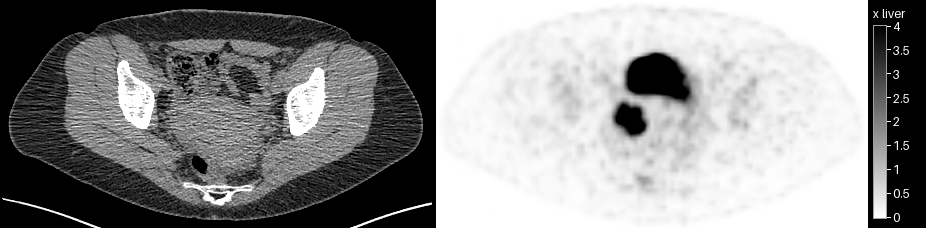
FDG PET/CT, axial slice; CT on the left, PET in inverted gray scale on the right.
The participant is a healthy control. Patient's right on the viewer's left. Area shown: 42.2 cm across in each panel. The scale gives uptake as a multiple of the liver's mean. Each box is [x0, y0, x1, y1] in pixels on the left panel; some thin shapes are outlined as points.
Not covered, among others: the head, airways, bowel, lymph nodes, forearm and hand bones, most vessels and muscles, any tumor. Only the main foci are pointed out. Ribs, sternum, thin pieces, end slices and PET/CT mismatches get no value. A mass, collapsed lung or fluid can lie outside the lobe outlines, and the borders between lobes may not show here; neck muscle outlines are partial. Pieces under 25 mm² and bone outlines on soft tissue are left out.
The slice passes through the pelvis.
Left external iliac or femoral artery: [278, 69, 284, 75]. Left external iliac or femoral vein at [271, 75, 281, 92]. The right external iliac vein is at [161, 78, 170, 91]. The left gluteus maximus is at outline 367,110 369,123 366,132 354,148 280,188 262,191 268,173 346,129, mean uptake 0.2 times the liver's. The right gluteus maximus is at outline 70,109 94,127 160,159 189,192 189,197 173,194 146,175 85,146 68,128, mean uptake 0.2 times the liver's. Left gluteus medius, [321, 53, 374, 135], mean uptake 0.2 times the liver's. Right gluteus medius [67, 46, 103, 123]: mean uptake 0.2 times the liver's. Left gluteus minimus, [318, 66, 341, 129], mean uptake 0.2 times the liver's. Right gluteus minimus, [96, 52, 124, 120], mean uptake 0.2 times the liver's. Left iliopsoas [282, 46, 326, 88]: mean uptake 0.3 times the liver's. The right iliopsoas is at [119, 43, 161, 89], mean uptake 0.3 times the liver's. Left ilium and acetabulum, [287, 67, 324, 135], mean uptake 0.7 times the liver's. Right ilium and acetabulum, [117, 61, 153, 128], mean uptake 0.7 times the liver's. The sacrum is at outline 184,183 252,188 249,191 233,192 229,200 219,205 205,200 204,192 200,189 184,186.
There is also increased uptake at [189, 52, 256, 103] and [177, 101, 210, 136] (brightest of these: peak above 4 times the liver's mean, the top of the scale).